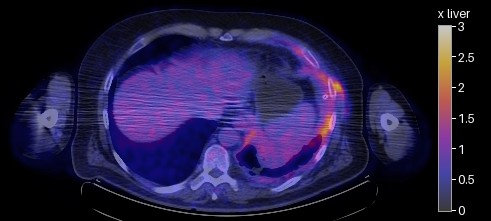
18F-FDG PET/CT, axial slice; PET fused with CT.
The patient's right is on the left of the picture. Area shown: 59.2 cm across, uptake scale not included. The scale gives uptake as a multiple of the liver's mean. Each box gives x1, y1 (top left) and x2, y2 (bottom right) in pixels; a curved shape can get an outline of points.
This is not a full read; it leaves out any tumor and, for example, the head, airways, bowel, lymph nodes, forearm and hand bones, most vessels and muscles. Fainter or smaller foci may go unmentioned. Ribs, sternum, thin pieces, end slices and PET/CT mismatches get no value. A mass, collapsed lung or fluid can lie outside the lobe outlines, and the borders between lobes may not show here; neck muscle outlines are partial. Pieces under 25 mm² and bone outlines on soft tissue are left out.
Lower chest and upper abdomen.
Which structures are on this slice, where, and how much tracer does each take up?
The liver is at x1=112 y1=60 x2=255 y2=141, mean uptake on this slice 0.9 times the whole liver's mean. The left lower lobe is at outline 319,136 320,142 316,150 304,164 278,177 259,174 264,168 275,169 285,165 and outline 247,145 251,145 255,148 255,156 259,167 253,166 249,168 239,164 237,155 240,152 239,159 245,164 249,162 252,155 254,148 252,146 247,146 244,150 and x1=249 y1=171 x2=255 y2=175. The right lower lobe is at outline 111,86 112,122 116,130 133,143 149,144 164,140 180,129 183,124 194,119 210,120 216,123 187,176 169,185 160,184 139,175 123,161 115,150 110,131 108,112, mean uptake 0.5 times the liver's. Right middle lobe at outline 172,35 185,36 191,40 179,42 153,62 143,61 132,64 123,71 125,64 134,54 152,42. The spleen is at x1=264 y1=103 x2=315 y2=146, mean uptake 0.8 times the liver's. The stomach is at x1=254 y1=72 x2=303 y2=124, mean uptake 0.2 times the liver's. Aorta, x1=218 y1=128 x2=238 y2=145, mean uptake 0.8 times the liver's. Inferior vena cava x1=196 y1=107 x2=221 y2=119: mean uptake 0.9 times the liver's. Left deep back muscles, x1=218 y1=185 x2=255 y2=201, mean uptake 0.4 times the liver's. Right deep back muscles, x1=181 y1=184 x2=210 y2=199, mean uptake 0.5 times the liver's. Left humerus x1=381 y1=113 x2=397 y2=130: mean uptake 0.3 times the liver's. Right humerus x1=38 y1=109 x2=57 y2=127: mean uptake 0.3 times the liver's. The sternum is at x1=221 y1=34 x2=231 y2=40. The vertebrae (parts of two levels) are at x1=191 y1=145 x2=237 y2=190 and x1=212 y1=194 x2=216 y2=199, mean uptake 0.7 times the liver's. Right ribs at x1=104 y1=72 x2=112 y2=91 and x1=103 y1=110 x2=108 y2=128 and x1=113 y1=152 x2=127 y2=172 and x1=155 y1=181 x2=185 y2=192. The left ribs are at x1=304 y1=50 x2=318 y2=65 and x1=328 y1=78 x2=335 y2=96 and x1=329 y1=113 x2=335 y2=129 and x1=316 y1=145 x2=326 y2=160 and x1=272 y1=176 x2=300 y2=191.
A focus of increased uptake lies in the lower chest or upper abdomen, left of the midline, next to a left rib, at x1=334 y1=83 x2=340 y2=89; peak uptake 2.6 times the liver's mean. There is a focus of increased uptake in the chest, left of the midline, next to a left rib and the left lower lobe (peak uptake 2.3 times the liver's mean), at x1=321 y1=121 x2=328 y2=139. There is a focus of increased uptake in the chest, left of the midline, next to the left lower lobe (peak uptake 1.6 times the liver's mean), at x1=245 y1=141 x2=249 y2=145.